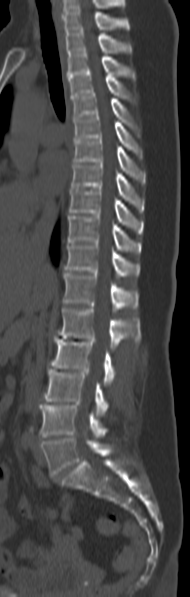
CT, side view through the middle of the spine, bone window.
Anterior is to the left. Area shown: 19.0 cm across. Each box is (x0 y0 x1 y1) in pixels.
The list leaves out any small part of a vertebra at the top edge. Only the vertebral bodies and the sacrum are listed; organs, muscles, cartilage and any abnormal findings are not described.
Vertebral bodies, top to bottom:
- C7: (64 0 78 8) (only partly shown)
- T1: (64 12 78 29)
- T2: (66 33 83 52)
- T3: (67 54 86 74)
- T4: (69 75 92 95)
- T5: (73 96 96 116)
- T6: (75 119 99 138)
- T7: (75 141 100 161)
- T8: (73 165 100 185)
- T9: (70 190 100 212)
- T10: (69 218 97 241)
- T11: (67 246 97 271)
- T12: (64 276 94 302)
- L1: (62 309 94 338)
- L2: (56 342 91 368)
- L3: (46 371 82 401)
- L4: (42 405 75 434)
- L5: (42 438 77 471)
- Sacrum and coccyx: (61 459 163 587)